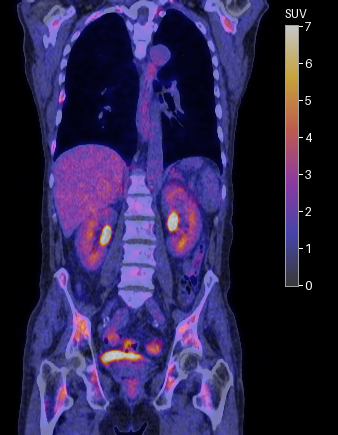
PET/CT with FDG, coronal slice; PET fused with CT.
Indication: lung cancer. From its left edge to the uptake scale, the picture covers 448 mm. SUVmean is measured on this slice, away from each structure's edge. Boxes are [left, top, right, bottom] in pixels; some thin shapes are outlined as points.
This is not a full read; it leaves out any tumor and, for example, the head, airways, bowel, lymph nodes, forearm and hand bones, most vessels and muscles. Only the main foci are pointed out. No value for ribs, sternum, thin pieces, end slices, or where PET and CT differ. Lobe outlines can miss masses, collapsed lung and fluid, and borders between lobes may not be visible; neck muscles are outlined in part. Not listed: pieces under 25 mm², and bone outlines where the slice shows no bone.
The plane lies in the middle of the trunk.
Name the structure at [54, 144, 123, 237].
Liver, mean SUV 2.6.
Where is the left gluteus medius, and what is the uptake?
At [206, 285, 229, 355]; mean SUV 1.1.
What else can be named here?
Left psoas muscle: [155, 219, 172, 301]; mean SUV 1.1
Left humerus: [225, 0, 249, 18]; mean SUV 0.5
Right iliac vein: [104, 300, 114, 312]
Upper lobe of the right lung: [68, 13, 132, 70]; mean SUV 0.5
Right adrenal: [113, 182, 121, 201]
Left femur: [180, 352, 231, 428]; mean SUV 1.1
Left adrenal: [169, 169, 180, 179]
Right femur: [37, 360, 76, 434]; mean SUV 1.4
Right scapula: [43, 6, 73, 48] and [28, 0, 40, 1]; mean SUV 1.7
Right kidney: [74, 208, 116, 269]; mean SUV 2.9
Bladder: [106, 354, 111, 359]
Right iliac bone, acetabulum and ischium: outline 59,268 64,268 67,274 67,291 73,305 89,322 89,340 94,358 95,372 97,373 100,389 108,401 105,410 98,410 90,406 87,400 87,386 84,379 77,372 78,364 66,355 66,345 72,333 73,319 68,300 54,276 54,272; mean SUV 1.5 outside the focus
Upper lobe of the left lung: [153, 9, 213, 104]; mean SUV 0.4
Left iliopsoas muscle: outline 202,287 202,297 191,314 184,320 174,320 173,313 176,309 187,311 192,308 194,300; mean SUV 1.2
Spleen: [201, 167, 219, 211] and [181, 157, 202, 168]; mean SUV 1.5
Lower lobe of the right lung: [54, 66, 137, 162]; mean SUV 0.4
Right gluteus minimus: outline 63,304 69,309 71,317 70,335 64,350 48,359 49,352 56,348 63,331; mean SUV 1.2
Left kidney: [162, 186, 201, 256]; mean SUV 2.9
Vertebrae (parts of 10 levels): [129, 0, 156, 10] and [159, 0, 166, 5] and [122, 6, 136, 18] and [145, 11, 155, 25] and [133, 24, 151, 40] and [134, 41, 147, 55] and [136, 54, 142, 57] and [129, 174, 147, 192] and [125, 197, 153, 215] and [123, 221, 154, 239] and [122, 244, 155, 263] and [117, 266, 152, 288] and [118, 291, 150, 306]; mean SUV 1.8
Pulmonary artery: [171, 82, 179, 100]
Right ribs: outline 115,6 120,7 120,12 104,12 97,18 85,23 85,21 93,13 105,11 106,9 111,9 and [126, 21, 131, 31] and [71, 32, 79, 42] and [63, 45, 69, 55] and [61, 60, 65, 68] and [59, 75, 64, 85] and [59, 90, 64, 102] and [56, 111, 60, 125] and [51, 141, 55, 153] and [49, 174, 53, 186]
Right paraspinal muscles: [121, 0, 131, 3]
Right iliopsoas muscle: [75, 302, 95, 316]; mean SUV 1.1
Left iliac vein: [145, 298, 164, 327]; mean SUV 1.7
Aorta: [146, 109, 162, 186] and [150, 45, 170, 65]; mean SUV 1.7
Left gluteus minimus: [196, 309, 213, 355]; mean SUV 1.0
Left ribs: [159, 11, 164, 16] and [196, 22, 205, 33] and [154, 24, 156, 31] and [207, 41, 213, 51] and [212, 56, 217, 66] and [213, 71, 217, 80] and [214, 88, 217, 96] and [215, 105, 220, 119] and [218, 127, 222, 141] and [221, 152, 225, 166] and [221, 186, 224, 198]
Lower lobe of the left lung: [162, 84, 222, 168] and [157, 71, 173, 85]; mean SUV 0.4
Right psoas muscle: [101, 217, 122, 290]; mean SUV 1.1
Left scapula: [204, 0, 237, 33]; mean SUV 2.1
Right gluteus medius: [32, 281, 60, 361]; mean SUV 1.1
Left iliac bone, acetabulum and ischium: outline 209,270 217,277 217,280 213,283 208,295 205,296 205,301 198,313 195,324 196,336 201,345 201,353 200,355 192,355 184,360 183,366 187,371 185,378 182,378 173,386 170,392 169,406 162,410 156,410 152,401 157,392 162,389 165,380 171,347 176,336 176,326 179,322 187,319 199,305 204,295 204,276; mean SUV 1.9
Increased uptake in or close to the bladder lies at [100, 351, 141, 363]; peak above the display maximum of SUV 7. On PET there is increased uptake at [167, 210, 178, 231], [178, 234, 186, 248] and [190, 216, 193, 220], in or next to the left kidney (highest among them: peak above the display maximum of SUV 7). Increased uptake in or close to the right kidney lies at [88, 231, 92, 237], [90, 221, 92, 224] and [99, 225, 111, 245]; highest among them: peak above the display maximum of SUV 7.
Focal uptake in the right iliac bone, at [75, 321, 86, 336]: SUV up to 4.9 here.
There is also increased uptake at [148, 345, 158, 351] (SUV up to 4.5 here), outside the named organs. Uptake is also increased at [123, 339, 131, 346] (SUV up to 5.7 here).